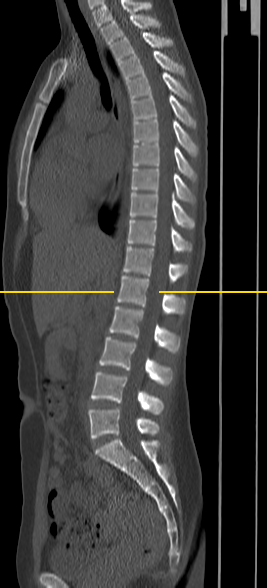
Sagittal CT along the spine; the yellow line, broken over the vertebra, marks the level of the next picture.
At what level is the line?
The line runs through the body of L1.
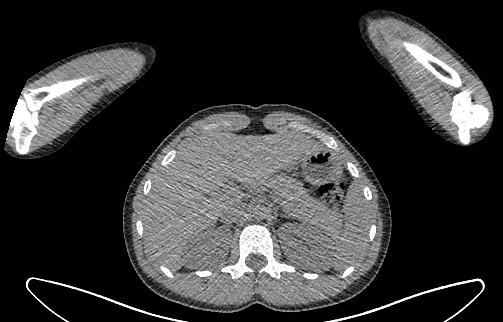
Axial CT, soft-tissue window.
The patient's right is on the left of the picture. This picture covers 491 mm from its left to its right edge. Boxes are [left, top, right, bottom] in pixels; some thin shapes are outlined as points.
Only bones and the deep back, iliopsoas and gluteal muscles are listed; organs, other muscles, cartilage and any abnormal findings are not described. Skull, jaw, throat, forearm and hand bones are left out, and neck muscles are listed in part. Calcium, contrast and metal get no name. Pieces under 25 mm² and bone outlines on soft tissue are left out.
[{"structure": "L1 vertebra", "location": "outline 252,225 268,231 274,261 293,268 291,272 281,270 279,278 275,278 267,270 261,270 269,260 260,252 245,256 243,264 250,270 237,278 224,272 223,268 236,265 240,259 241,233"}, {"structure": "left 7th rib", "location": "[326, 137, 336, 147]"}, {"structure": "left 8th rib", "location": "[348, 163, 357, 176]"}, {"structure": "left 9th rib", "location": "[365, 188, 371, 198]"}, {"structure": "left 10th rib", "location": "[369, 227, 374, 239]"}, {"structure": "left 11th rib", "location": "[343, 268, 353, 276]"}, {"structure": "left 12th rib", "location": "[304, 274, 316, 278]"}, {"structure": "right 8th rib", "location": "[163, 151, 174, 164]"}, {"structure": "right 9th rib", "location": "[144, 180, 150, 192]"}, {"structure": "right 10th rib", "location": "[137, 222, 142, 235]"}, {"structure": "right 11th rib", "location": "[161, 267, 173, 276]"}, {"structure": "right 12th rib", "location": "[197, 271, 210, 275]"}, {"structure": "left humerus", "location": "[452, 110, 474, 142]"}, {"structure": "right humerus", "location": "[12, 99, 35, 152]"}, {"structure": "left deep back muscles", "location": "[261, 274, 333, 303]"}, {"structure": "right deep back muscles", "location": "[180, 276, 253, 301]"}]